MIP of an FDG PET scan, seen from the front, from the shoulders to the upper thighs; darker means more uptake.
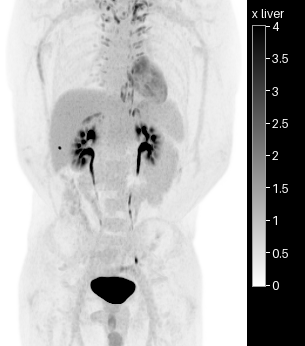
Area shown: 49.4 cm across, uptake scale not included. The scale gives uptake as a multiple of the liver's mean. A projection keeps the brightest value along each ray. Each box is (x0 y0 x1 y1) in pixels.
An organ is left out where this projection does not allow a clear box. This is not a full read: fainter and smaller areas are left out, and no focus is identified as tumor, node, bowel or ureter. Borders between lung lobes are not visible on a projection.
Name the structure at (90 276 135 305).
Bladder, peak above the display maximum of 4 x liver.
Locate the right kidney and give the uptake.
At (64 116 103 174); peak above the display maximum of 4 x liver.
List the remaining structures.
Left kidney: (130 113 166 170); peak above the display maximum of 4 x liver
Heart: (97 53 167 111); up to 2.5 x liver
Liver: (48 90 173 177); around 1.1 on the scale as projected
There is a focus of increased uptake in the chest, left of the midline (up to 3.5 x liver), at (130 2 138 21). Focal uptake in the chest, near the midline, at (112 11 120 25): up to 3.0 x liver. There is a focus of increased uptake in the chest, right of the midline (up to 2.9 x liver), at (105 3 113 11). There is a focus of increased uptake in the lower neck or upper chest, left of the midline (up to 2.8 x liver), at (137 3 144 12). Focal uptake in the chest, left of the midline, at (130 65 133 74): up to 2.8 x liver. A focus of increased uptake lies in the chest, left of the midline, at (136 12 148 22); up to 2.6 x liver.
Further areas of uptake project over the abdomen or pelvis at (104 276 108 277); up to 3.9 x liver.